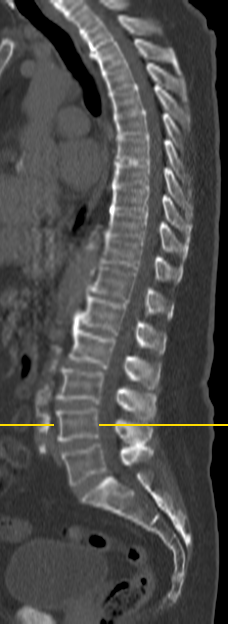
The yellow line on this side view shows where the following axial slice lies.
The line crosses the L4 vertebral body.
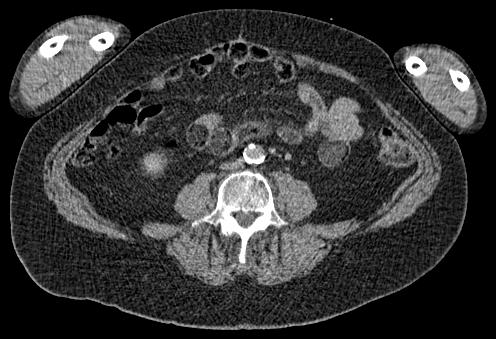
Axial CT, soft-tissue window.
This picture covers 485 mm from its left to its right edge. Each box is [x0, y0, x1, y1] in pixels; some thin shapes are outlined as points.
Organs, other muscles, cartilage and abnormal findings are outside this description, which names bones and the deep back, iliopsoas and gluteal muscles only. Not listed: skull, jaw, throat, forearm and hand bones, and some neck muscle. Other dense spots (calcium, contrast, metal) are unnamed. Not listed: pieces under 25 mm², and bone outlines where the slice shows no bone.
L4 at outline 242,172 264,178 272,195 273,208 284,221 279,225 269,223 250,234 245,243 244,262 239,259 242,238 238,231 222,228 221,222 207,220 193,225 194,221 216,210 223,181. The left paraspinal muscles are at [251, 231, 322, 282]. Right paraspinal muscles: [171, 231, 238, 282]. Left psoas muscle: [276, 174, 313, 217]. The right psoas muscle is at [177, 175, 212, 217].